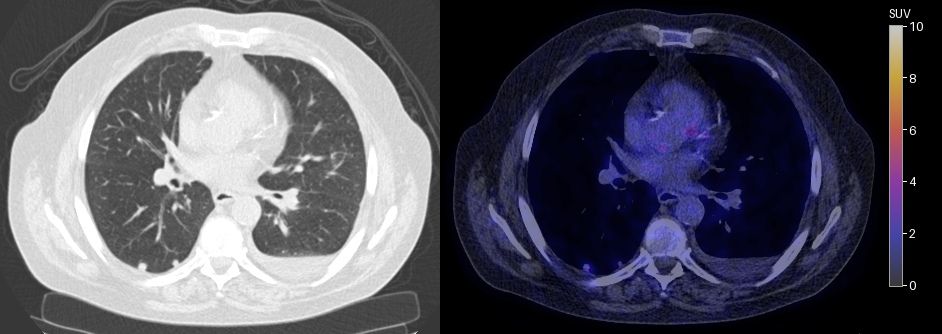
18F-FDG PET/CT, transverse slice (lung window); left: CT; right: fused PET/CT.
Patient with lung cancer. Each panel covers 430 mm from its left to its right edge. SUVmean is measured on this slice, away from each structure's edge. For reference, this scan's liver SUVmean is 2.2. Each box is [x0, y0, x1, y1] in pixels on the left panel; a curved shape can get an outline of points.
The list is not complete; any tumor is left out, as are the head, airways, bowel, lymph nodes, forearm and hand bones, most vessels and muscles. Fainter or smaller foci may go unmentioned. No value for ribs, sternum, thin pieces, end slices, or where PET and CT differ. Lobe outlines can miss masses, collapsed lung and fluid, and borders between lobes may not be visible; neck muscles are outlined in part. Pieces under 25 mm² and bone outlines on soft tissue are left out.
The slice passes through the chest.
| Structure | Location | Uptake |
|---|---|---|
| lower lobe of the left lung | [252, 191, 359, 256] and [258, 182, 274, 189] | mean SUV 0.6, well below the liver |
| lower lobe of the right lung | [85, 162, 214, 273] | mean SUV 0.5, well below the liver |
| middle lobe of the right lung | [86, 51, 211, 173] | mean SUV 0.4, well below the liver |
| upper lobe of the left lung | [243, 54, 365, 202] | mean SUV 0.5, well below the liver |
| heart muscle | [251, 122, 279, 141] | - |
| left atrium | [195, 151, 253, 185] | mean SUV 1.6, below the liver |
| right atrium | [177, 97, 199, 142] | mean SUV 1.5, below the liver |
| right ventricle | [217, 82, 264, 125] | mean SUV 1.5, below the liver |
| aorta | [200, 116, 233, 145] and [231, 196, 261, 225] | mean SUV 1.8, below the liver |
| pulmonary artery | [288, 196, 294, 202] | - |
| left paraspinal muscles | [226, 279, 276, 302] | mean SUV 0.7 |
| right paraspinal muscles | [168, 279, 214, 301] | mean SUV 0.8 |
| left scapula | [369, 207, 395, 247] | - |
| right scapula | outline 47,205 60,220 84,256 74,250 48,218 45,210 | - |
| sternum | [211, 30, 251, 47] | - |
| vertebrae (parts of two levels) | [203, 219, 234, 242] and [226, 236, 241, 256] and [202, 262, 213, 272] and [228, 263, 237, 272] and [202, 271, 239, 289] | - |
| right ribs | [78, 114, 93, 159] and outline 77,199 93,223 100,242 99,250 105,261 94,249 81,225 75,204 and outline 198,248 203,256 202,262 187,275 162,284 149,282 183,267 194,258 | - |
| left ribs | [328, 69, 333, 78] and [368, 150, 376, 193] and outline 362,231 358,246 350,258 333,275 311,286 328,273 332,262 and outline 242,251 245,251 246,258 258,270 268,276 271,281 255,276 239,263 238,257 | - |